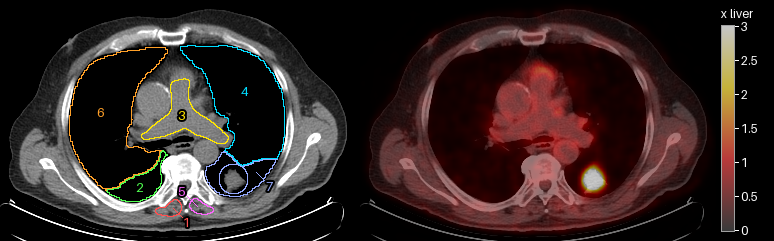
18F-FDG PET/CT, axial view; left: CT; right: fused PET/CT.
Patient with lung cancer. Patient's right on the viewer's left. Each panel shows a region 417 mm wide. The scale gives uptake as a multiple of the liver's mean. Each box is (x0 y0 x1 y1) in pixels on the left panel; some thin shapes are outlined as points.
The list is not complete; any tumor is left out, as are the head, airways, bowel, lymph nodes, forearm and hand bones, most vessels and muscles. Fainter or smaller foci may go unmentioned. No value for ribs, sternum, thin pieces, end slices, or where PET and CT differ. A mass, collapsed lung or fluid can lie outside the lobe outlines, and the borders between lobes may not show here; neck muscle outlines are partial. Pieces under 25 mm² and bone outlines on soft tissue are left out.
Thoracic level.
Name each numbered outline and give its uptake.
1: right deep back muscles, mean uptake 0.4 times the liver's
2: right lower lobe, mean uptake 0.3 times the liver's
3: pulmonary artery, mean uptake 0.7 times the liver's
4: left upper lobe, mean uptake 0.2 times the liver's
5: left deep back muscles, mean uptake 0.6 times the liver's
6: right upper lobe, mean uptake 0.2 times the liver's
7: left lower lobe
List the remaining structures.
Right ventricular outflow tract at its junction with the pulmonary artery: (169 69 189 80)
Aorta: (137 83 168 117) and (193 140 218 164); mean uptake 0.6 times the liver's
Left scapula: outline 314,133 319,134 319,139 306,149 305,154 296,169 281,184 278,185 280,179 298,164 304,154 307,139
Right scapula: outline 44,158 51,160 60,176 70,186 92,197 97,203 92,202 69,187 55,170 44,168 40,162
Sternum: (159 31 185 44)
Vertebrae (parts of two levels): (176 155 198 171) and outline 174,161 183,167 193,167 196,172 195,182 208,195 211,204 195,193 188,193 192,181 186,177 178,181 182,192 164,205 159,205 159,201 173,184 170,165 and (179 194 191 203)
Right ribs: (62 83 72 126) and outline 76,170 105,195 126,204 138,204 150,199 163,185 165,174 169,175 171,184 157,203 151,201 139,209 120,210 97,197
Left ribs: (239 43 258 54) and (275 70 286 90) and (283 114 292 156) and outline 201,171 203,172 205,182 223,202 215,203 199,184 198,180
A focus of increased uptake lies in the left lung field, in or next to the left lower lobe, at (221 165 245 192); peak over 3 x liver, where the scale ends.